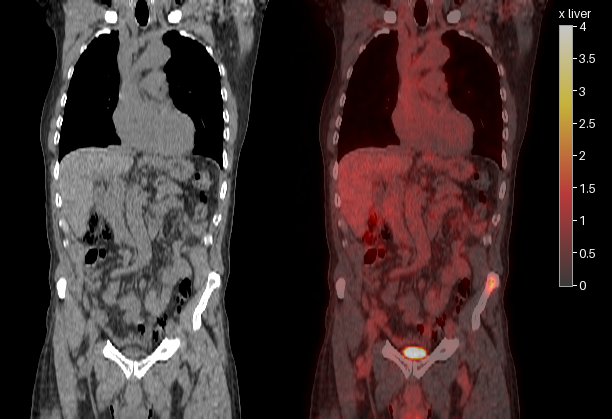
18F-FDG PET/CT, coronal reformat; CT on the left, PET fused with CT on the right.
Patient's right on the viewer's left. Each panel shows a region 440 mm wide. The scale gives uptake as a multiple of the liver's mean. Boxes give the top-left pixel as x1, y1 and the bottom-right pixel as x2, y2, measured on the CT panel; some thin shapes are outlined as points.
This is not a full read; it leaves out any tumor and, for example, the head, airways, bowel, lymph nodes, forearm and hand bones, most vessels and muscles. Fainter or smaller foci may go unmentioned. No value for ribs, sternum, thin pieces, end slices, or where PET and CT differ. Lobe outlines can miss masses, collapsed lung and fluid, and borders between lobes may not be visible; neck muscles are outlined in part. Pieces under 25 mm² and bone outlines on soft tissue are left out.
The plane lies in the middle of the trunk.
Anatomy and uptake:
- Urinary bladder: x1=124 y1=347 x2=146 y2=359; peak over 4 x liver, where the scale ends
- Gallbladder: x1=93 y1=191 x2=98 y2=202
- Liver: x1=59 y1=147 x2=132 y2=237; here 1.1 times the whole liver's mean
- Right lower lobe: x1=59 y1=122 x2=119 y2=158; mean uptake 0.3 times the liver's
- Right middle lobe: x1=62 y1=88 x2=117 y2=130; mean uptake 0.2 times the liver's
- Left upper lobe: x1=163 y1=31 x2=222 y2=158; mean uptake 0.2 times the liver's
- Right upper lobe: x1=69 y1=31 x2=118 y2=87; mean uptake 0.2 times the liver's
- Pancreas: x1=157 y1=178 x2=181 y2=196; mean uptake 0.7 times the liver's
- Stomach: x1=153 y1=159 x2=194 y2=180; mean uptake 0.7 times the liver's
- Left thyroid lobe: x1=149 y1=9 x2=156 y2=24
- Right thyroid lobe: x1=128 y1=9 x2=137 y2=27
- Myocardium: outline 170,113 186,113 194,125 193,146 183,155 165,155 164,152 159,152 158,149 154,149 149,137 149,131 151,131 153,137 166,150 181,150 182,147 186,146 188,140 186,122 182,118 178,118 177,115 170,115; mean uptake 0.5 times the liver's
- Right atrium: x1=112 y1=100 x2=147 y2=149; mean uptake 0.8 times the liver's
- Left ventricle: x1=148 y1=113 x2=187 y2=149; mean uptake 0.7 times the liver's
- Right ventricle: x1=140 y1=138 x2=153 y2=149
- Aorta: x1=126 y1=188 x2=151 y2=265 and x1=130 y1=44 x2=170 y2=77 and x1=126 y1=84 x2=147 y2=118; mean uptake 0.8 times the liver's
- Left external iliac or femoral artery: x1=168 y1=319 x2=174 y2=327
- Right external iliac or femoral artery: x1=87 y1=319 x2=94 y2=334
- Right iliac artery: x1=113 y1=269 x2=120 y2=274
- Left external iliac or femoral vein: x1=165 y1=325 x2=173 y2=337
- Right external iliac or femoral vein: x1=90 y1=328 x2=97 y2=346
- Inferior vena cava: x1=109 y1=184 x2=125 y2=230 and x1=121 y1=144 x2=131 y2=152 and x1=113 y1=231 x2=121 y2=240
- Portal and splenic vein: x1=103 y1=175 x2=112 y2=180
- Pulmonary artery: x1=140 y1=72 x2=164 y2=93; mean uptake 0.8 times the liver's
- Left gluteus minimus: x1=208 y1=294 x2=216 y2=305
- Left iliopsoas: x1=176 y1=288 x2=205 y2=368; mean uptake 0.3 times the liver's
- Right iliopsoas: x1=62 y1=300 x2=87 y2=352; mean uptake 0.3 times the liver's
- Left pubic bone: outline 165,338 167,341 178,341 179,346 176,347 171,355 167,356 167,359 155,359 143,374 137,377 134,374 135,363 139,363 140,360 146,360 147,356 152,356; mean uptake 0.4 times the liver's
- Left ilium: outline 211,272 218,275 219,284 218,287 214,287 210,291 207,297 205,309 200,313 199,327 193,327 192,319 197,306 200,305 203,299 208,284 208,275
- Right pubic bone: outline 108,341 121,356 125,356 126,360 130,360 131,374 128,377 124,369 114,359 109,359 109,356 105,355 104,350; mean uptake 0.6 times the liver's
- Right ilium: x1=57 y1=278 x2=65 y2=296
- Left clavicle: x1=169 y1=9 x2=180 y2=21
- Right clavicle: x1=105 y1=13 x2=116 y2=21
- Right ribs: x1=96 y1=28 x2=109 y2=37 and x1=80 y1=47 x2=85 y2=52 and x1=68 y1=69 x2=72 y2=77 and x1=61 y1=94 x2=66 y2=105 and x1=57 y1=116 x2=61 y2=127 and x1=54 y1=131 x2=58 y2=143 and x1=54 y1=163 x2=58 y2=177 and x1=56 y1=197 x2=60 y2=205 and x1=59 y1=222 x2=63 y2=224
- Left ribs: x1=181 y1=31 x2=194 y2=40 and x1=206 y1=47 x2=212 y2=55 and x1=219 y1=66 x2=224 y2=74 and x1=221 y1=91 x2=226 y2=99 and x1=223 y1=113 x2=228 y2=121 and x1=224 y1=128 x2=228 y2=140 and x1=222 y1=153 x2=226 y2=168 and x1=221 y1=181 x2=225 y2=196 and x1=214 y1=216 x2=220 y2=224
A focus of increased uptake lies in the left ilium, at x1=211 y1=278 x2=214 y2=287; peak uptake 2.4 times the liver's mean.